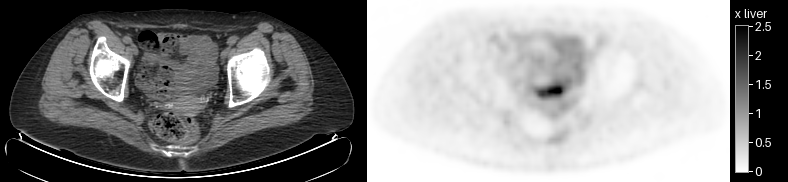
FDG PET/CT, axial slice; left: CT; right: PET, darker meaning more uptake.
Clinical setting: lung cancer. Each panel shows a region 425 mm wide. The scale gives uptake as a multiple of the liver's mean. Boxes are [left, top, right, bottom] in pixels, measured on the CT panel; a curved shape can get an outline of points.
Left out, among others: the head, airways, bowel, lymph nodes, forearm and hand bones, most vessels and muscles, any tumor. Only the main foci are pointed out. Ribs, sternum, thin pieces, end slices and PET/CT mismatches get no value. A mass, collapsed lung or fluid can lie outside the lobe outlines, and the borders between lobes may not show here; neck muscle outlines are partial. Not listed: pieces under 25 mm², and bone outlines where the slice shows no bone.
Pelvic level.
Anatomy and uptake:
- Left external iliac or femoral artery: [227, 36, 236, 46]
- Right external iliac or femoral artery: [123, 36, 130, 43]
- Left external iliac or femoral vein: [221, 47, 229, 59]
- Right external iliac or femoral vein: [130, 44, 137, 55]
- Left gluteus maximus: outline 305,96 309,99 309,107 301,118 255,130 219,147 209,146 211,137 226,125; about 0.2 x liver
- Right gluteus maximus: outline 47,87 65,99 132,124 147,143 148,149 141,149 92,127 51,119 43,110; about 0.3 x liver
- Left gluteus medius: [278, 46, 307, 102]; about 0.2 x liver
- Right gluteus medius: [45, 39, 80, 97]; about 0.3 x liver
- Left gluteus minimus: [267, 44, 286, 95]; about 0.2 x liver
- Right gluteus minimus: [74, 36, 96, 91]; about 0.3 x liver
- Left iliopsoas muscle: [232, 28, 265, 54]; about 0.2 x liver
- Right iliopsoas muscle: [94, 25, 129, 57]; about 0.3 x liver
- Left iliac bone and acetabulum: [228, 48, 269, 106]; about 0.1 x liver
- Right iliac bone and acetabulum: [90, 37, 129, 101]; about 0.3 x liver
- Coccyx or lowest sacrum: [152, 144, 197, 155]
- Left femur: [247, 69, 263, 84]
Further areas of uptake in the abdomen or pelvis: [179, 86, 194, 93]; peak above the display maximum of 2.5 x liver.